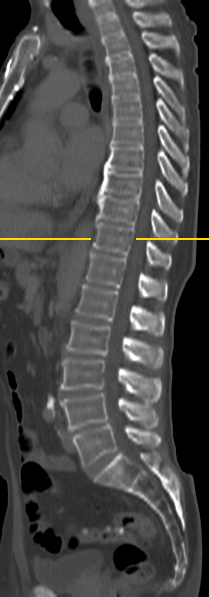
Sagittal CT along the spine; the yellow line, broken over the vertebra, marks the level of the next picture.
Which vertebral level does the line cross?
Level: T11.
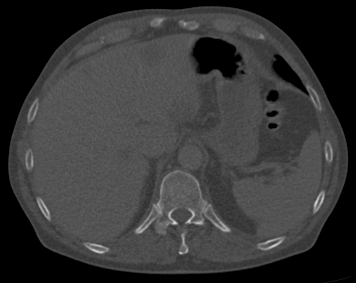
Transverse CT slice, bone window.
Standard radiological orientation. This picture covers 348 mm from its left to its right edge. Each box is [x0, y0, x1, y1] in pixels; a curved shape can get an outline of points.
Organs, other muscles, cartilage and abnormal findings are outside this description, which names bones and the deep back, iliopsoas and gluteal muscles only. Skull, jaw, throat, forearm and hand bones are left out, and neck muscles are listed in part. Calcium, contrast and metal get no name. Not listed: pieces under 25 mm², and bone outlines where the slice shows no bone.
[{"structure": "part of T10", "location": "[179, 232, 187, 254]"}, {"structure": "T11", "location": "[154, 171, 205, 233]"}, {"structure": "left rib 7", "location": "[307, 86, 321, 109]"}, {"structure": "left rib 8", "location": "[325, 141, 332, 162]"}, {"structure": "left rib 9", "location": "[313, 192, 323, 214]"}, {"structure": "left rib 10", "location": "[256, 237, 283, 249]"}, {"structure": "left rib 11", "location": "[205, 205, 230, 232]"}, {"structure": "right rib 7", "location": "[27, 100, 37, 122]"}, {"structure": "right rib 8", "location": "[25, 149, 32, 169]"}, {"structure": "right rib 9", "location": "[38, 198, 50, 220]"}, {"structure": "right rib 10", "location": "[84, 243, 109, 253]"}, {"structure": "right rib 11", "location": "[135, 207, 157, 233]"}, {"structure": "left paraspinal muscles", "location": "[188, 230, 247, 259]"}, {"structure": "right paraspinal muscles", "location": "[121, 232, 177, 259]"}]